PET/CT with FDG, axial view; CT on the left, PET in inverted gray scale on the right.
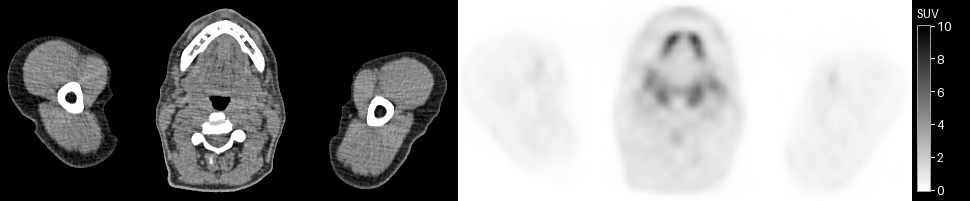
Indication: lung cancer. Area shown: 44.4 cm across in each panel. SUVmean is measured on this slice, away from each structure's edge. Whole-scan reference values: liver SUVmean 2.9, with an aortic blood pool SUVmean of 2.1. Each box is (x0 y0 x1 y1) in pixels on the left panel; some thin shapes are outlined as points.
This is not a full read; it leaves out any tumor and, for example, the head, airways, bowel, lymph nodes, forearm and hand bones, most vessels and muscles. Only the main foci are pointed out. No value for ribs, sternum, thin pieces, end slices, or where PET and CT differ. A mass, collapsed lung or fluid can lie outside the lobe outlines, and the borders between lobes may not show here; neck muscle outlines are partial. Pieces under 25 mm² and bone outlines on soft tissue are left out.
Level of the upper cervical spine.
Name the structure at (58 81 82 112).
Right humerus, SUVmean 0.6.
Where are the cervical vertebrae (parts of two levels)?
At (209 112 224 119) and (203 122 230 133) and (231 129 244 141) and (193 134 204 144) and (205 140 232 153).
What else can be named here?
Left humerus: (367 96 393 125); SUVmean 0.6
A focus of increased uptake lies at the level of the upper neck, over 4 cm in front of the spine, near the midline, at (205 33 222 54); peak SUV 7.6 in this picture. There is a focus of increased uptake at the level of the upper neck, over 4 cm in front of the spine (peak SUV 7.6 in this picture), at (230 33 245 57). A focus of increased uptake lies at the level of the upper neck, left of the midline, in front of the spine, at (229 83 245 105); peak SUV 5.8 in this picture. A focus of increased uptake lies at the level of the upper neck, right of the midline, in front of the spine, at (197 86 210 103); peak SUV 5.4 in this picture. There is a focus of increased uptake at the level of the upper neck, right of the midline, in front of the spine (peak SUV 4.7 in this picture), at (188 73 197 87). Focal uptake at the level of the upper neck, left of the midline, in front of the spine, at (250 80 259 89): peak SUV 4.6 in this picture.